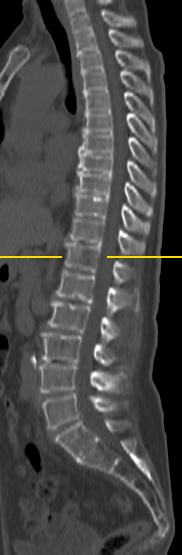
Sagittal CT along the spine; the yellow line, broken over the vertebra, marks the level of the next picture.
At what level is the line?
The line runs through the body of T12.
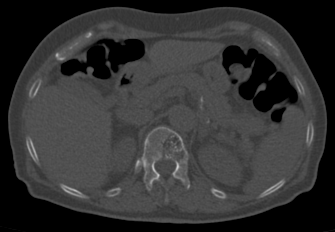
Axial CT, bone window.
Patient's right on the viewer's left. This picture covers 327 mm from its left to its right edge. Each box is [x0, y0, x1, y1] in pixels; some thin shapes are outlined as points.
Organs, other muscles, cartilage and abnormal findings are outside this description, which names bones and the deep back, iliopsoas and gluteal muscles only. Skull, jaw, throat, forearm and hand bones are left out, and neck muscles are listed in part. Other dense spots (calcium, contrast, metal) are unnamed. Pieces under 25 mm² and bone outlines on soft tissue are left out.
Labeled structures:
- T12: [142, 126, 189, 190]
- Left rib 8: [294, 77, 304, 94]
- Left rib 9: [307, 121, 313, 145]
- Left rib 10: [260, 178, 284, 196]
- Left rib 11: [213, 189, 226, 197]
- Right rib 7: [56, 54, 61, 59]
- Right rib 8: [30, 78, 41, 97]
- Right rib 9: [26, 137, 38, 163]
- Right rib 10: [60, 183, 85, 197]
- Right rib 11: [107, 187, 119, 196]
- Right rib 12: [136, 160, 140, 169]
- Left paraspinal muscles: [173, 184, 224, 210]
- Right paraspinal muscles: [111, 184, 161, 208]